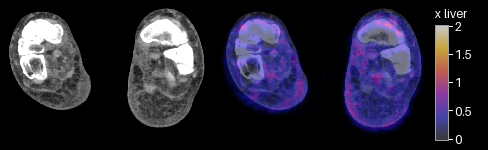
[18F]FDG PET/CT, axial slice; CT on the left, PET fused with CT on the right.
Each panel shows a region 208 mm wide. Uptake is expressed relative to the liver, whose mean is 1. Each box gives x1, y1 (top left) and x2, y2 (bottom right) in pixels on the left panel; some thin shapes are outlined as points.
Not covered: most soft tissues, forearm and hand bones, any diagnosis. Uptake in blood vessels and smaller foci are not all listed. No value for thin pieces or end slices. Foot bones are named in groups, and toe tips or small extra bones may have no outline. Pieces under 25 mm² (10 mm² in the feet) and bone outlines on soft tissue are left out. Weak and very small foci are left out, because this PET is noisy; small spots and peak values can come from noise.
The slice passes through the ankles or feet.
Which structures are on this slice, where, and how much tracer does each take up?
Structures:
Left tarsal bones: x1=141 y1=18 x2=193 y2=81; mean uptake 0.2 times the liver's
Right tarsal bones: x1=18 y1=19 x2=62 y2=79; mean uptake 0.3 times the liver's